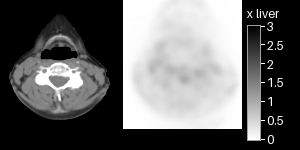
18F-FDG PET/CT, axial slice; CT on the left, PET in inverted gray scale on the right.
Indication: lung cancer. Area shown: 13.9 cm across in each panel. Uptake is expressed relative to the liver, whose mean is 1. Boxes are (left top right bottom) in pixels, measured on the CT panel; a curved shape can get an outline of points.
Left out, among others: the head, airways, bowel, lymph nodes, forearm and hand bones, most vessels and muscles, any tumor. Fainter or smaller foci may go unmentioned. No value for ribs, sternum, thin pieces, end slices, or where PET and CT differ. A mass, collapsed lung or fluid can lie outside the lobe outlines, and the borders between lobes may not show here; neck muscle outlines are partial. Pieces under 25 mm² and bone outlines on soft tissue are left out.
Level of the middle cervical spine.
Cervical vertebra: (36 63 81 99).